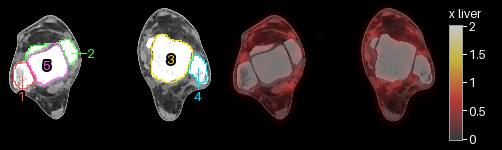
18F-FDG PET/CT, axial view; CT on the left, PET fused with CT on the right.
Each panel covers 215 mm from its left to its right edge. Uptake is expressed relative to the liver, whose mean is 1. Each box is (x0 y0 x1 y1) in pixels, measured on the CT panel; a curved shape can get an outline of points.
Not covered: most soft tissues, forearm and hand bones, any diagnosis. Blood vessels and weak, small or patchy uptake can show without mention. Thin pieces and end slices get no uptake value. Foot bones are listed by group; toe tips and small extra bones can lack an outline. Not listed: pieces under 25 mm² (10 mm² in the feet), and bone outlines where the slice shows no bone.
The slice passes through the ankles or feet.
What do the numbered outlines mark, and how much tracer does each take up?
1: right fibula, mean uptake 0.1 times the liver's
2: right tibia, mean uptake 0.1 times the liver's
3: left tarsal bones, mean uptake 0.1 times the liver's
4: left fibula, mean uptake 0.1 times the liver's
5: right tarsal bones, mean uptake 0.1 times the liver's
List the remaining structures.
Left tibia: (147 37 153 48)